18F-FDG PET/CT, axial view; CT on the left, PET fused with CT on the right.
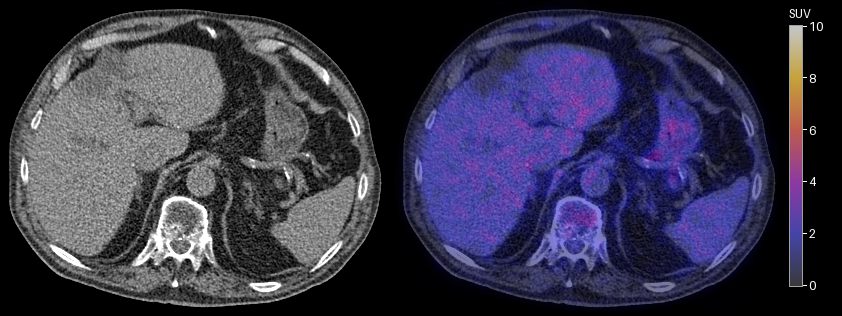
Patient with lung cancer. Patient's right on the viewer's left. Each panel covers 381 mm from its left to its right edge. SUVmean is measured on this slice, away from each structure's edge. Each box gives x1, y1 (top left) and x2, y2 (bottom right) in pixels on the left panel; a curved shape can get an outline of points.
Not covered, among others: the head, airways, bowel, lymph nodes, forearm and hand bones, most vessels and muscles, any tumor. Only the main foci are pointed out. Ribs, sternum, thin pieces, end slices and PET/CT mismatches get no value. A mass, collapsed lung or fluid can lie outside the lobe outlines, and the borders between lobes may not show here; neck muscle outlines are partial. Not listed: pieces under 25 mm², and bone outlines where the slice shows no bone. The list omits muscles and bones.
Abdominal level.
| Structure | Location | Uptake |
|---|---|---|
| left adrenal | x1=243 y1=182 x2=261 y2=213 | - |
| right adrenal | x1=135 y1=177 x2=142 y2=198 | - |
| liver | x1=29 y1=44 x2=225 y2=255 | mean SUV 2.2 |
| spleen | x1=269 y1=176 x2=355 y2=263 | mean SUV 2.1 |
| stomach with its contents | x1=259 y1=88 x2=308 y2=167 | mean SUV 2.4; in or next to it: SUV up to 4.2 here |
| aorta | x1=186 y1=165 x2=214 y2=195 | mean SUV 2.0 |
| IVC | x1=135 y1=147 x2=168 y2=170 | mean SUV 2.2 |
| portal or splenic vein | x1=135 y1=107 x2=145 y2=120 and x1=296 y1=171 x2=304 y2=187 | - |